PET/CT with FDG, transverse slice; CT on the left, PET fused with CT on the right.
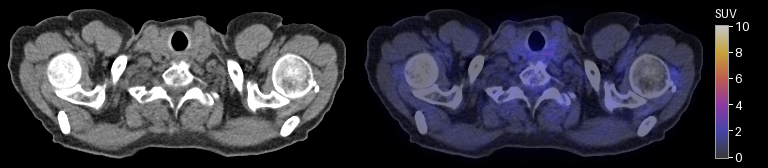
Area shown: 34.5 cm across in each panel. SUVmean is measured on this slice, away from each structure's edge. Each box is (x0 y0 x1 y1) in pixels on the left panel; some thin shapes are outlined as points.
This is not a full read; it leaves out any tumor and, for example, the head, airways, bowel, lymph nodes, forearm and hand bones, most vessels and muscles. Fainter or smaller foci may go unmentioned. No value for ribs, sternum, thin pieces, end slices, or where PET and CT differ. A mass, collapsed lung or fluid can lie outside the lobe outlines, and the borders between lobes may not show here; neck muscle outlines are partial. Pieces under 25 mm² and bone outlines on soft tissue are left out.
Level of the thoracic inlet.
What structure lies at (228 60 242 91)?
Left clavicle.
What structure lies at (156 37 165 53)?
Right thyroid lobe.
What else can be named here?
Right deep back muscles: (142 100 167 126); SUVmean 1.0
Vertebrae (parts of two levels): (162 62 195 84) and (137 87 166 102) and (188 88 212 104) and (176 93 196 112) and (165 96 172 106); SUVmean 1.4
Left deep back muscles: (181 102 206 129); SUVmean 1.1
Right rib: (129 86 145 98)
Left thyroid lobe: (194 40 197 47)
Right clavicle: (112 55 126 83)
Right humerus: (47 53 81 88); SUVmean 0.4
Left scapula: (247 83 292 110) and (281 116 299 135); SUVmean 0.9
Left humerus: (272 54 317 100); SUVmean 0.4
Right scapula: (53 84 104 108) and (57 111 69 133); SUVmean 0.6